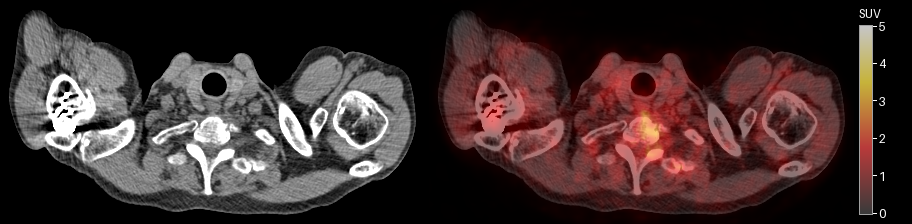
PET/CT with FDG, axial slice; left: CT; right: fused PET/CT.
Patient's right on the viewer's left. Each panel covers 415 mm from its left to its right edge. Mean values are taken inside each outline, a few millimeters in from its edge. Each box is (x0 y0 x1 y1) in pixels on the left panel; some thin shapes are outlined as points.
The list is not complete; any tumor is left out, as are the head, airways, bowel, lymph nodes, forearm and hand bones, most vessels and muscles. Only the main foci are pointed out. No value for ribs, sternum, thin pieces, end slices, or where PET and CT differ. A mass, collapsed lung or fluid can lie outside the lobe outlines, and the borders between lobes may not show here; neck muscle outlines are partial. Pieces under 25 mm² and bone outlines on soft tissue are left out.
The slice passes through the thoracic inlet.
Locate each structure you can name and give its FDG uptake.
| Structure | Location | Uptake |
|---|---|---|
| left thyroid lobe | (227 77 243 105) | - |
| right thyroid lobe | (187 74 201 106) | - |
| left deep back muscles | (214 165 242 190) | SUVmean 0.8 |
| right deep back muscles | (172 160 199 186) | SUVmean 1.1 |
| left clavicle | (279 103 314 156) | SUVmean 0.7 |
| right clavicle | (81 119 135 158) | SUVmean 0.9 |
| left humerus | (333 91 387 148) | SUVmean 0.5 |
| right humerus | (46 74 94 131) | SUVmean 1.1 |
| left scapula | (310 109 326 149) and (350 161 379 177) | SUVmean 0.6 |
| right scapula | (45 126 81 150) | SUVmean 0.5 |
| vertebrae (parts of two levels) | (194 117 228 144) and outline 186,145 198,146 209,162 219,153 230,156 213,166 210,173 211,193 203,192 205,179 202,165 189,153 and (220 150 233 156) and (169 153 184 162) and (232 157 250 172) | SUVmean 2.1 |
| right rib | (152 127 183 142) | - |
| left ribs | (256 130 273 144) and (251 162 264 169) | - |